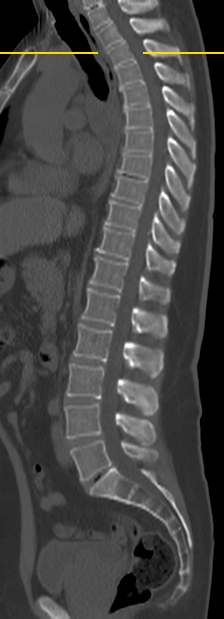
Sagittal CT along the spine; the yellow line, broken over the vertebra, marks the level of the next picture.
Level: T3.
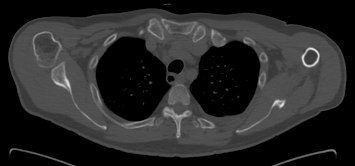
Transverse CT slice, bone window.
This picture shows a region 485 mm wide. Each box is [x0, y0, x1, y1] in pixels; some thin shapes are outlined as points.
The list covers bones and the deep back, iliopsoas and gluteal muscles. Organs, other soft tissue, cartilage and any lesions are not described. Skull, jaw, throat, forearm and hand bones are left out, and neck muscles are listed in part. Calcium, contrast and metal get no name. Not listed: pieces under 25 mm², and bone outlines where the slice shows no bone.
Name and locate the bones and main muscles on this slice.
[{"structure": "T3", "location": "[168, 84, 189, 104] and outline 165,113 174,113 176,115 181,115 183,113 190,114 189,116 183,116 180,119 178,137 175,120 170,116 166,116"}, {"structure": "part of T4", "location": "[156, 118, 163, 125] and [192, 119, 198, 127] and [165, 108, 172, 112] and [184, 110, 190, 113]"}, {"structure": "left rib 1", "location": "[211, 29, 225, 46]"}, {"structure": "left rib 2", "location": "[244, 37, 254, 44]"}, {"structure": "left rib 3", "location": "[259, 51, 267, 61]"}, {"structure": "left rib 4", "location": "[198, 118, 215, 127] and [259, 71, 265, 86]"}, {"structure": "right rib 2", "location": "[104, 33, 117, 45]"}, {"structure": "right rib 3", "location": "[89, 56, 97, 68]"}, {"structure": "right rib 4", "location": "[114, 117, 154, 128] and outline 90,83 96,87 100,101 99,105 102,111 112,119 105,115 94,102 90,89"}, {"structure": "sternum", "location": "[160, 19, 196, 34]"}, {"structure": "left clavicle", "location": "[191, 25, 207, 41]"}, {"structure": "right clavicle", "location": "[146, 19, 164, 39]"}, {"structure": "left humerus", "location": "[301, 47, 319, 67]"}, {"structure": "right humerus", "location": "[32, 31, 62, 67]"}, {"structure": "left scapula", "location": "outline 278,98 285,99 281,107 275,106 267,116 248,129 241,132 236,131 237,129 240,130 246,128 264,117 268,113 273,102"}, {"structure": "right scapula", "location": "outline 61,62 64,62 75,103 81,111 105,128 92,123 77,108 70,93 54,82 51,70"}, {"structure": "left paraspinal muscles", "location": "[182, 120, 200, 137]"}, {"structure": "right paraspinal muscles", "location": "[153, 120, 174, 136]"}]